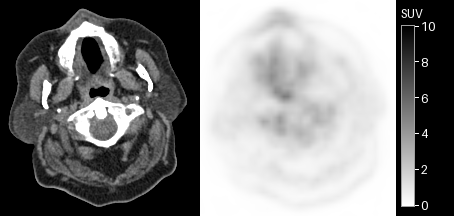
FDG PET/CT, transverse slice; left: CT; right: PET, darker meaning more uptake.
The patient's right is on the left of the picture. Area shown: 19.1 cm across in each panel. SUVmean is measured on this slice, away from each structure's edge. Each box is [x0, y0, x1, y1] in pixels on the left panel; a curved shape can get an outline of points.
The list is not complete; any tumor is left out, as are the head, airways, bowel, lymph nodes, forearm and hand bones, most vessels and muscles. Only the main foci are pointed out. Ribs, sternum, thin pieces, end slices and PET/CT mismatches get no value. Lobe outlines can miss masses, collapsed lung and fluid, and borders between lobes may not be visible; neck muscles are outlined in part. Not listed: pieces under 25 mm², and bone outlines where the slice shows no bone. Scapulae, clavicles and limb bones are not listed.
Level of the upper cervical spine.
On this slice:
Cervical vertebrae (parts of two levels): outline 97,99 125,106 136,105 144,111 128,122 124,133 113,144 97,145 86,139 91,137 105,142 118,131 118,123 107,105 98,104 91,109 93,115 88,117 87,133 77,130 74,123 68,121 74,112 and [95, 106, 105, 118]; SUVmean about 2.9
There is a focus of increased uptake at the level of the upper neck, right of the midline, in front of the spine (peak SUV 5.1 in this picture), at [66, 57, 92, 100].